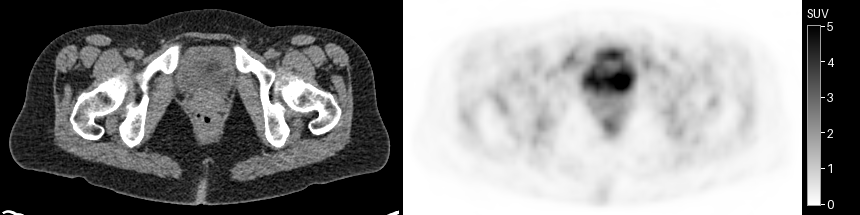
18F-FDG PET/CT, axial view; CT on the left, PET in inverted gray scale on the right.
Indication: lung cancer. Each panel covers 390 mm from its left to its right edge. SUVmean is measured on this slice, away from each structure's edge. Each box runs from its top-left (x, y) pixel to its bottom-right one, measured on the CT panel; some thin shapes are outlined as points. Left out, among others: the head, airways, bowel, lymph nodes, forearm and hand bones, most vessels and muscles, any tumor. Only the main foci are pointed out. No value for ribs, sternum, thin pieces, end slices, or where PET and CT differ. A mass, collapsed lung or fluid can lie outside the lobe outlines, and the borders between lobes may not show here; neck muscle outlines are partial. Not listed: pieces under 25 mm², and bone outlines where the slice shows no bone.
Pelvis.
Outlined structures:
Urinary bladder: (176, 47) to (235, 92); peak over SUV 5, where the scale ends
Right femoral artery: (126, 48) to (134, 55)
Left femoral vein: (265, 48) to (273, 58)
Right femoral vein: (135, 50) to (142, 57)
Left gluteus maximus: outline (340, 130) (347, 135) (345, 143) (327, 157) (247, 180) (235, 177) (235, 167) (242, 162) (279, 152) (300, 142) (321, 139); SUVmean about 0.6
Right gluteus maximus: (60, 135) to (178, 177); SUVmean about 0.5
Left iliopsoas: (283, 50) to (316, 81); SUVmean about 0.8
Right iliopsoas: (95, 50) to (124, 72); SUVmean about 0.7
Left acetabulum, superior pubic ramus and ischium: outline (234, 47) (242, 48) (273, 73) (267, 97) (272, 104) (284, 108) (282, 112) (288, 127) (281, 146) (274, 146) (266, 138) (259, 78) (254, 72) (243, 72) (235, 66); SUVmean about 1.4
Right superior pubic ramus and ischium: outline (174, 45) (179, 45) (178, 64) (171, 72) (155, 71) (145, 84) (147, 107) (145, 108) (144, 131) (141, 140) (129, 146) (123, 141) (120, 125) (125, 121) (129, 108) (138, 105) (145, 95) (137, 76) (141, 75) (154, 59); SUVmean about 1.6
Left femur: (276, 75) to (340, 133); SUVmean about 0.6
Right femur: (70, 75) to (126, 139); SUVmean about 0.8
Increased uptake in or close to the urinary bladder lies at (183, 69) to (228, 90) and (205, 53) to (214, 57); highest among them: peak over SUV 5, where the scale ends.